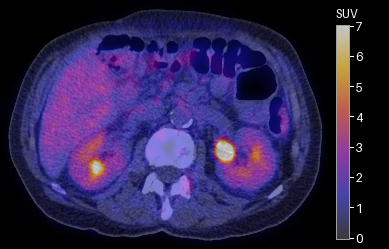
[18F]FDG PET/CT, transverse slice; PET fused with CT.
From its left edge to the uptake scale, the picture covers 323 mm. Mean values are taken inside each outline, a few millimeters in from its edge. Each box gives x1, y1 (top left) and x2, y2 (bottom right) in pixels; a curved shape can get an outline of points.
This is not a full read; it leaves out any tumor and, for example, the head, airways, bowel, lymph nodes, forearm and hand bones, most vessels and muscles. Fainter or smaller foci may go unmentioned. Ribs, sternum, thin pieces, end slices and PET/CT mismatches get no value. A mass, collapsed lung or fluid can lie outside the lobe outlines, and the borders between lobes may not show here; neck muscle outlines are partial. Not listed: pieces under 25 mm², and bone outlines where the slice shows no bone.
Abdominal level.
| Structure | Location | Uptake |
|---|---|---|
| left kidney | x1=216 y1=128 x2=275 y2=188 | SUVmean about 2.9, above the liver |
| right kidney | x1=68 y1=132 x2=130 y2=188 | SUVmean about 3.4, above the liver |
| liver | x1=39 y1=40 x2=122 y2=176 | SUVmean about 2.5 |
| aorta | x1=170 y1=106 x2=192 y2=125 | SUVmean about 1.5, below the liver |
| inferior vena cava | x1=136 y1=100 x2=162 y2=119 | SUVmean about 1.7, below the liver |
| left deep back muscles | x1=174 y1=189 x2=232 y2=225 | SUVmean about 0.9 |
| right deep back muscles | x1=100 y1=186 x2=158 y2=222 | SUVmean about 1.0 |
| left psoas | x1=196 y1=143 x2=204 y2=171 | - |
| right psoas | x1=133 y1=142 x2=142 y2=168 | - |
| vertebrae (parts of two levels) | x1=145 y1=129 x2=193 y2=167 and x1=142 y1=172 x2=155 y2=193 and x1=180 y1=175 x2=189 y2=198 and x1=150 y1=180 x2=162 y2=194 and x1=171 y1=182 x2=182 y2=194 and x1=162 y1=199 x2=172 y2=218 | SUVmean about 1.6 |
| right rib | x1=53 y1=183 x2=64 y2=193 | - |
| left rib | x1=268 y1=185 x2=281 y2=198 | - |
Increased uptake in or close to the left kidney lies at x1=214 y1=139 x2=235 y2=162 and x1=252 y1=148 x2=260 y2=161; highest among them: peak over SUV 7, where the scale ends. Increased uptake in or close to the right kidney lies at x1=89 y1=158 x2=104 y2=179; peak over SUV 7, where the scale ends.